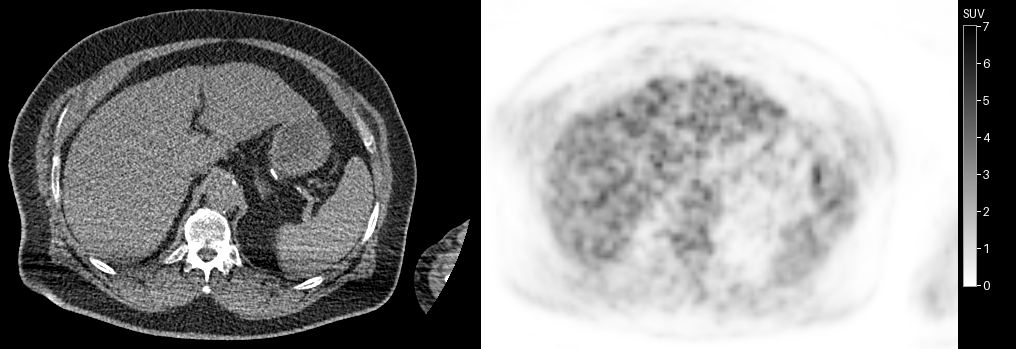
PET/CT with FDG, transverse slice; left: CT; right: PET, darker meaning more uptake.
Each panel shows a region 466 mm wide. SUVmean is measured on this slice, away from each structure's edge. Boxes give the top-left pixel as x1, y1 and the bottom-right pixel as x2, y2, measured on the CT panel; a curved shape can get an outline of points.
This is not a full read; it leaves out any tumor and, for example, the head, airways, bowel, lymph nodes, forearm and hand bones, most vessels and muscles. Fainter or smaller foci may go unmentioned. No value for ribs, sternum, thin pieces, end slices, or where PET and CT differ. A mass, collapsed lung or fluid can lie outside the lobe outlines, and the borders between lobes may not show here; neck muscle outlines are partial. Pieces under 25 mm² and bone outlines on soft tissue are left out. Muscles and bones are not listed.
Abdominal level.
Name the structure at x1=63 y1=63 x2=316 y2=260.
Liver, SUVmean about 2.5.
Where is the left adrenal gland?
At x1=254 y1=177 x2=268 y2=199.
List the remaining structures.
Inferior vena cava: x1=186 y1=158 x2=207 y2=173
Spleen: x1=274 y1=157 x2=373 y2=277; SUVmean about 1.9
Portal and splenic vein: x1=306 y1=194 x2=313 y2=203
Aorta: x1=206 y1=177 x2=239 y2=211; SUVmean about 2.7
Stomach: x1=269 y1=118 x2=330 y2=177; SUVmean about 1.4
There is also increased uptake at x1=334 y1=169 x2=338 y2=182 (peak SUV 5.2 in this picture).